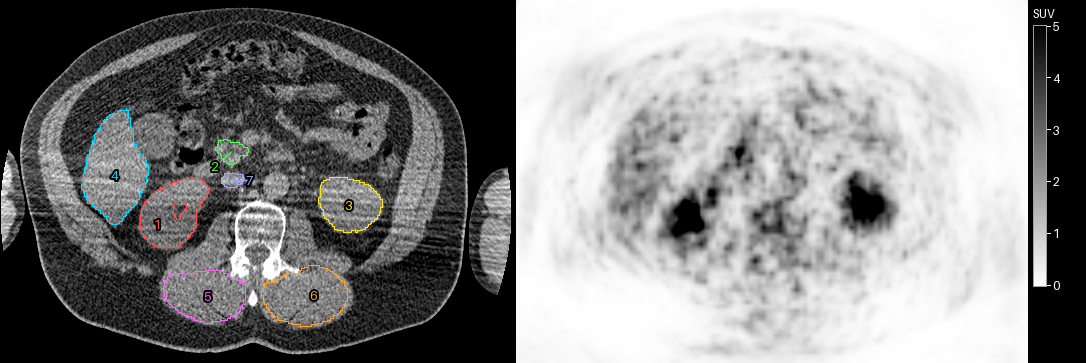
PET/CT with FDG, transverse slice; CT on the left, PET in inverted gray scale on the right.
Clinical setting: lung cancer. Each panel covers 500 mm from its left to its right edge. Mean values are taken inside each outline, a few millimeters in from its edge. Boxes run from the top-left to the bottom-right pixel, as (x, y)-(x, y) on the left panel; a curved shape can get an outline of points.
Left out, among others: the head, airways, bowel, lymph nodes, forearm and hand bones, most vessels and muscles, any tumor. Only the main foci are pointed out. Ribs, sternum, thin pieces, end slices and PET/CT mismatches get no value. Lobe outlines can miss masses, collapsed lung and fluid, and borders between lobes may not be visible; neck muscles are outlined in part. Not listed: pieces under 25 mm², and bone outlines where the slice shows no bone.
Abdominal level.
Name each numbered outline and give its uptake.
1: right kidney, mean SUV 4.0
2: pancreas
3: left kidney, above the display maximum of SUV 5
4: liver, mean SUV 2.0
5: right paraspinal muscles, mean SUV 0.7
6: left paraspinal muscles, mean SUV 0.7
7: IVC, mean SUV 2.3
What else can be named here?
Gallbladder: (134, 114)-(173, 156); mean SUV 1.8
Aorta: (263, 171)-(290, 198); mean SUV 2.3
Left psoas muscle: (286, 211)-(313, 256); mean SUV 1.1
Right psoas muscle: (203, 214)-(228, 256); mean SUV 1.6
Vertebrae (parts of two levels): (229, 200)-(297, 276) and (240, 267)-(247, 275) and (263, 268)-(270, 278) and (249, 291)-(256, 304); mean SUV 2.8
Increased uptake in or close to the left kidney lies at (330, 175)-(369, 224); peak above the display maximum of SUV 5. Increased uptake in or close to the right kidney lies at (154, 195)-(188, 238) and (191, 188)-(200, 205); highest among them: peak above the display maximum of SUV 5.
Focal uptake in the pancreas, at (219, 145)-(228, 165): peak above the display maximum of SUV 5.